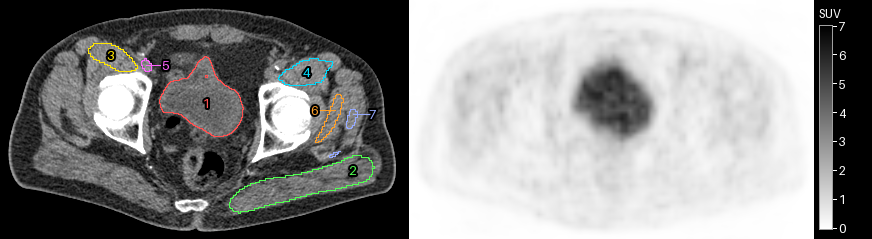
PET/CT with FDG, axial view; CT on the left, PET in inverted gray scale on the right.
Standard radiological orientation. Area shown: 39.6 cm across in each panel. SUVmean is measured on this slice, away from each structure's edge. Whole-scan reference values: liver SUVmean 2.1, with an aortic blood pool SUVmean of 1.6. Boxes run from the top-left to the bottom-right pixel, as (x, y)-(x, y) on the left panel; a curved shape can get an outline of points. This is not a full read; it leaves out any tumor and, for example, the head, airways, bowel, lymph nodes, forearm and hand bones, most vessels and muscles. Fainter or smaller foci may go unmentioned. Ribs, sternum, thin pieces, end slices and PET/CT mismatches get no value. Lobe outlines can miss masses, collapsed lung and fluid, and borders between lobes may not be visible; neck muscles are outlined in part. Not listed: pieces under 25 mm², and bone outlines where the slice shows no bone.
Pelvis.
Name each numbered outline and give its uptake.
1: urinary bladder, peak SUV 6.1 in this picture
2: left gluteus maximus, SUVmean 0.6
3: right iliopsoas, SUVmean 1.0
4: left iliopsoas, SUVmean 0.9
5: right external iliac or femoral vein
6: left gluteus minimus, SUVmean 1.0
7: left gluteus medius
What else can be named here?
Left external iliac or femoral artery: (275, 60)-(286, 70)
Right external iliac or femoral artery: (136, 52)-(143, 60)
Left external iliac or femoral vein: (264, 66)-(275, 79)
Right gluteus maximus: outline (48, 140) (58, 140) (76, 151) (138, 172) (163, 194) (166, 204) (161, 210) (153, 210) (97, 182) (44, 170) (38, 157); SUVmean 0.7
Right gluteus medius: (42, 77)-(74, 139); SUVmean 1.2
Right gluteus minimus: (67, 100)-(95, 134)
Left ilium and acetabulum: (252, 81)-(308, 162); SUVmean 0.7
Right ilium and acetabulum: (98, 72)-(151, 153); SUVmean 0.7
Coccyx or lowest sacrum: (176, 198)-(206, 211)
Left femur: (271, 95)-(312, 135); SUVmean 0.6
Right femur: (95, 85)-(135, 119); SUVmean 0.5